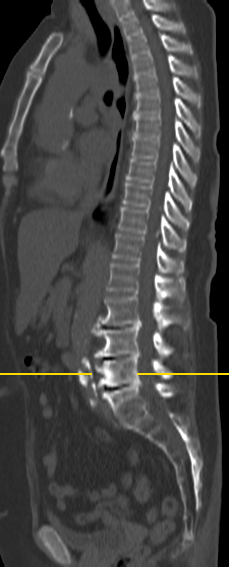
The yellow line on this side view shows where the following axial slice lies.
The line runs through the body of L4.
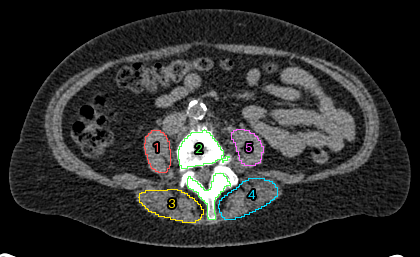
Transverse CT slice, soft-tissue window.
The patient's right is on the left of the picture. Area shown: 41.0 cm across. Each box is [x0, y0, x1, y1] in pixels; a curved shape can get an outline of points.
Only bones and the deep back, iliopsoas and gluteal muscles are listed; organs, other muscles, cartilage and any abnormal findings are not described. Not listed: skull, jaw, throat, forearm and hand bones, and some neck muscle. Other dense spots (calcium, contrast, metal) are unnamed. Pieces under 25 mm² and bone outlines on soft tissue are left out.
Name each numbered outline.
1: right psoas muscle
2: L4
3: right paraspinal muscles
4: left paraspinal muscles
5: left psoas muscle
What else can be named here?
Part of L5: [216, 166, 237, 183] and [181, 172, 192, 185]